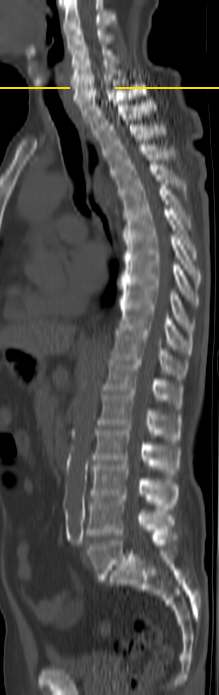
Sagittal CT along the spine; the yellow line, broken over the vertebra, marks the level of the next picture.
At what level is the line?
The slice is at C6.
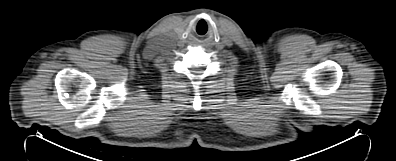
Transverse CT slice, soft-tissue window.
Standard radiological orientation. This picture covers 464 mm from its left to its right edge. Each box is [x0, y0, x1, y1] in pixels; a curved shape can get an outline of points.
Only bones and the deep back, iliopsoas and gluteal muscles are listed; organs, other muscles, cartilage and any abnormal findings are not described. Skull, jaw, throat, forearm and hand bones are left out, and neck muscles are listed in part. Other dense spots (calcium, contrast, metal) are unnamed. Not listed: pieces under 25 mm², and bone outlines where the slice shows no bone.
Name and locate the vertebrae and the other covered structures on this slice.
Labeled structures:
C6 vertebra: [175, 46, 215, 65] and [176, 69, 215, 84]
Part of C7: [204, 62, 219, 73] and [193, 96, 200, 109] and [174, 62, 186, 68]
Left clavicle: [283, 85, 293, 103]
Right clavicle: [101, 83, 125, 106]
Left humerus: [304, 61, 342, 94]
Right humerus: [55, 68, 94, 109]
Left scapula: [293, 85, 319, 113]
Right scapula: [77, 93, 104, 126]
Left deep back muscles (part): [205, 82, 220, 104]
Right deep back muscles (part): [167, 78, 187, 103]